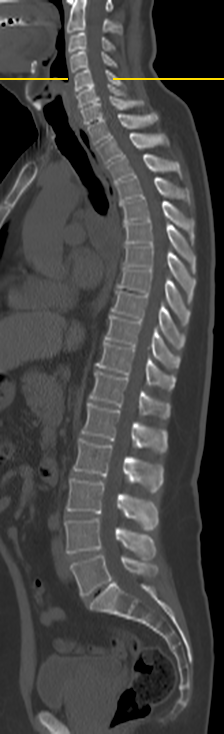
Sagittal CT along the spine; the yellow line, broken over the vertebra, marks the level of the next picture.
Level: C5.
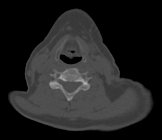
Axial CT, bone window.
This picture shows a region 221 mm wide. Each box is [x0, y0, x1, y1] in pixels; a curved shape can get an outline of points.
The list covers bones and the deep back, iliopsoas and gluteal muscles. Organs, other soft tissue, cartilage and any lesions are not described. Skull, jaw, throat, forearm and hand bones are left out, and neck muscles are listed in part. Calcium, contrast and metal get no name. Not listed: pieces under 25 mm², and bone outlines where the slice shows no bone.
Labeled structures:
- C5 vertebra: [49, 68, 91, 100]